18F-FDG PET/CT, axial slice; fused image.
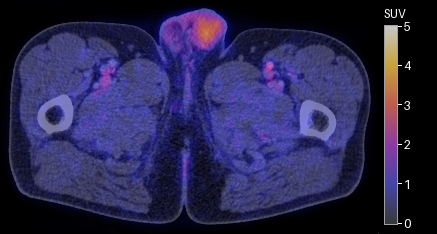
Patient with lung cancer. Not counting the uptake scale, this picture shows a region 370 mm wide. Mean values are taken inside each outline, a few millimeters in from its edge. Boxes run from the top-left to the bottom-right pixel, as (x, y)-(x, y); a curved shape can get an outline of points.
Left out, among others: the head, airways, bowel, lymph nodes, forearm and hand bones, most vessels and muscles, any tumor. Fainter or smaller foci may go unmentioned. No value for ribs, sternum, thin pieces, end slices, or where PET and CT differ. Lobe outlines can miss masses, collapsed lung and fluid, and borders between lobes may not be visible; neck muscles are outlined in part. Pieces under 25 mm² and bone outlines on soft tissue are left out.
Upper thighs.
Left gluteus maximus, (224, 149)-(335, 208), SUVmean 0.6. The right gluteus maximus is at (36, 144)-(146, 208), SUVmean 0.5. Left femur, (298, 100)-(335, 139), SUVmean 0.6. Right femur (37, 94)-(72, 133): SUVmean 0.6.